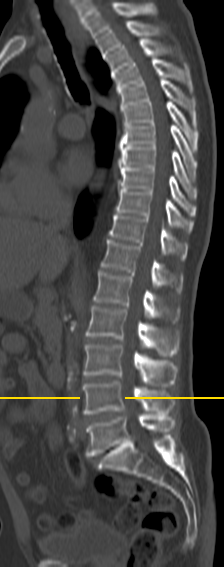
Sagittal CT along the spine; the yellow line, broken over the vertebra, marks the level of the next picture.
The line crosses the L4 vertebral body.
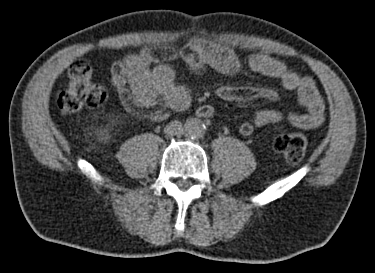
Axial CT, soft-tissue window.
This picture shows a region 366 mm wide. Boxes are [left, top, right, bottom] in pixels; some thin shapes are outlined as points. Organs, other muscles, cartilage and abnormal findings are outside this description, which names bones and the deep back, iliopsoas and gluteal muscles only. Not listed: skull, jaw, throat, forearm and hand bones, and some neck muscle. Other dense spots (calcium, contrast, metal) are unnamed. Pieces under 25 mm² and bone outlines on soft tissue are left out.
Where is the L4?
At [152, 142, 208, 229].
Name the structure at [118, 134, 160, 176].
Right psoas muscle.
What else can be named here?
Right paraspinal muscles: [113, 193, 174, 241]
Left iliac bone: outline 306,165 308,170 305,175 282,195 260,206 253,204 252,197
Left paraspinal muscles: [189, 199, 249, 244]
Right iliac bone: [78, 159, 103, 184]
Left psoas muscle: [213, 137, 252, 182]